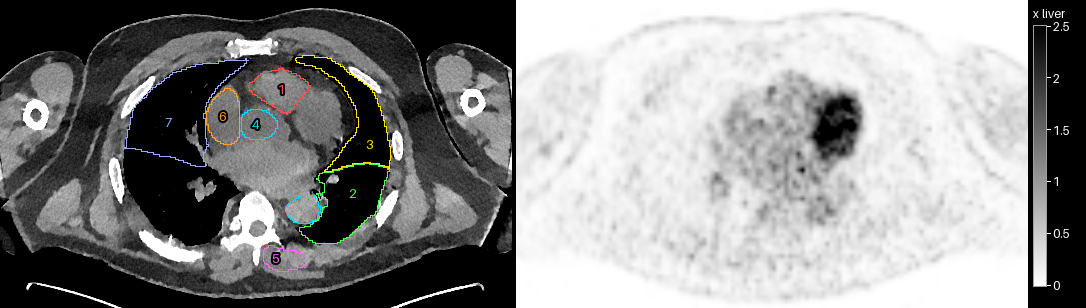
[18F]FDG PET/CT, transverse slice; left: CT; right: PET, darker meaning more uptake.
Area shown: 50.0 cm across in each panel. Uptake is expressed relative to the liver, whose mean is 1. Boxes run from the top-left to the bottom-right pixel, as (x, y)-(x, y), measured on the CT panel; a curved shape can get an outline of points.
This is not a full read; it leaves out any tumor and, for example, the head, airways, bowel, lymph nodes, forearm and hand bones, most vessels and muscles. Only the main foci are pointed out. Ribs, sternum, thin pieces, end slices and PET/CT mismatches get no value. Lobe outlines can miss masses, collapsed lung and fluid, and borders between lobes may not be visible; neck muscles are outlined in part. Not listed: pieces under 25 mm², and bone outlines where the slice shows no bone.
The slice passes through the chest.
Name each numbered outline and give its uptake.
1: right ventricle, mean uptake 0.7 times the liver's
2: left lower lobe
3: left upper lobe, mean uptake 0.2 times the liver's
4: aorta, mean uptake 0.9 times the liver's
5: left deep back muscles, mean uptake 0.4 times the liver's
6: right atrium, mean uptake 0.8 times the liver's
7: right middle lobe
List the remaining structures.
Right lower lobe: (123, 149)-(237, 245)
Myocardium: (289, 88)-(342, 149); mean uptake 2.1 times the liver's
Left atrium: (226, 142)-(311, 189); mean uptake 0.9 times the liver's
Right deep back muscles: (212, 245)-(251, 271); mean uptake 0.4 times the liver's
Left humerus: (461, 87)-(486, 116); mean uptake 0.3 times the liver's
Right humerus: (23, 100)-(48, 129); mean uptake 0.2 times the liver's
Sternum: (237, 39)-(270, 55)
Vertebrae (parts of two levels): (224, 191)-(283, 251) and (254, 248)-(259, 264); mean uptake 0.7 times the liver's
Right ribs: outline (149, 78) (153, 78) (150, 87) (121, 120) (121, 111) (127, 99) and (109, 161)-(123, 204) and (230, 219)-(238, 230) and outline (141, 233) (180, 250) (205, 250) (206, 253) (193, 260) (167, 258) (149, 246) and (220, 236)-(226, 247)
Left ribs: (351, 67)-(380, 94) and (392, 133)-(402, 160) and (375, 193)-(396, 229)